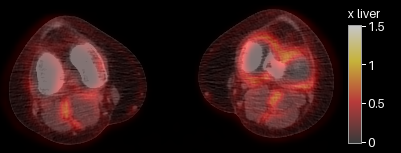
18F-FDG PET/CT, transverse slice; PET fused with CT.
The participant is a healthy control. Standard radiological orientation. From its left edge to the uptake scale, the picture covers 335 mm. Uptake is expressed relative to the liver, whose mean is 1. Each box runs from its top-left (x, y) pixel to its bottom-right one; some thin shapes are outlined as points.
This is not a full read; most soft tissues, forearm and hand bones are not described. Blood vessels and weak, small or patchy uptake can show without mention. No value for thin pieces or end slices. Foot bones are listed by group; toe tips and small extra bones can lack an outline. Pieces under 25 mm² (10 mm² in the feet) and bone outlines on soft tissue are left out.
Level of the knees.
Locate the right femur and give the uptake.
At (69, 42) to (106, 88) and (36, 51) to (64, 95); mean uptake 0.1 times the liver's.
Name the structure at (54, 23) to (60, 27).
Right patella.
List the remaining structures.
Left tibia: (262, 48) to (299, 81); mean uptake 0.3 times the liver's
Left femur: (238, 39) to (263, 74) and (291, 57) to (303, 72); mean uptake 0.2 times the liver's